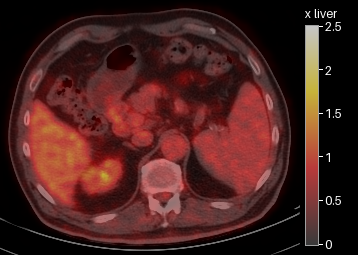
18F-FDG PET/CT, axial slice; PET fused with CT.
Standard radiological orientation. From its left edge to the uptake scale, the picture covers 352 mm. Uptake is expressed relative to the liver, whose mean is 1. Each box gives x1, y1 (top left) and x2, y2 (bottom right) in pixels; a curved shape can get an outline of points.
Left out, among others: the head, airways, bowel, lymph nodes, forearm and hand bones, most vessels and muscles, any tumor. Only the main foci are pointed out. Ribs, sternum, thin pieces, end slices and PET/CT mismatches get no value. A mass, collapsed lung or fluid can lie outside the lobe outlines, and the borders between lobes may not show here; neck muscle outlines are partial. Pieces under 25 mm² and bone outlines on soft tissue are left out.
Abdomen.
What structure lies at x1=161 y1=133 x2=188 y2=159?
Aorta, about 0.8 x liver.
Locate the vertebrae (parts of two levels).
At x1=142 y1=159 x2=182 y2=213 and x1=149 y1=196 x2=157 y2=207 and x1=151 y1=203 x2=175 y2=214.
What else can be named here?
Pancreas: x1=130 y1=85 x2=157 y2=112 and x1=176 y1=100 x2=184 y2=111; about 0.7 x liver
Spleen: x1=194 y1=82 x2=268 y2=193; about 0.7 x liver
Left ribs: x1=248 y1=56 x2=259 y2=74 and x1=266 y1=94 x2=272 y2=109 and x1=272 y1=127 x2=278 y2=143 and x1=256 y1=170 x2=269 y2=189 and x1=211 y1=202 x2=230 y2=208
Portal or splenic vein: x1=127 y1=113 x2=143 y2=126
Stomach with its contents: x1=86 y1=42 x2=142 y2=111; about 0.4 x liver
Right kidney: x1=81 y1=159 x2=121 y2=193; about 1.1 x liver
Right adrenal: x1=122 y1=142 x2=138 y2=150
Liver: x1=29 y1=100 x2=92 y2=205; mean uptake on this slice 1.1 times the whole liver's mean
Right ribs: x1=30 y1=72 x2=40 y2=90 and x1=24 y1=111 x2=28 y2=125 and x1=23 y1=142 x2=29 y2=156 and x1=37 y1=185 x2=53 y2=203 and x1=94 y1=214 x2=116 y2=222
IVC: x1=131 y1=131 x2=152 y2=145; about 0.8 x liver
Left paraspinal muscles: x1=171 y1=203 x2=226 y2=226; about 0.4 x liver
Right paraspinal muscles: x1=110 y1=206 x2=158 y2=230; about 0.4 x liver